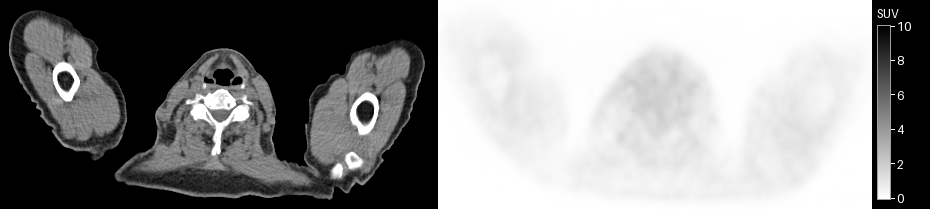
[18F]FDG PET/CT, axial view; CT on the left, PET in inverted gray scale on the right.
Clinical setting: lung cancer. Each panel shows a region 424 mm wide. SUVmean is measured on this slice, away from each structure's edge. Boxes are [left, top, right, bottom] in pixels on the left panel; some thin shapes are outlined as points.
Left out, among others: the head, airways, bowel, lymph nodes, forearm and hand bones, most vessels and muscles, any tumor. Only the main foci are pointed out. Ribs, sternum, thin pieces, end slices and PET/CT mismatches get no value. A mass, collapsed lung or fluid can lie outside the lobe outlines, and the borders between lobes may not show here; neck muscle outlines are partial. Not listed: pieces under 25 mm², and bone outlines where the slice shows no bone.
Level of the middle cervical spine.
On this slice:
Left clavicle: [331, 163, 342, 177]
Left humerus: [350, 93, 377, 136]; SUVmean 0.8
Right humerus: [53, 63, 79, 101]; SUVmean 0.6
Left scapula: [342, 152, 363, 169]
Cervical vertebrae (parts of two levels): [187, 90, 235, 107] and [242, 96, 250, 103] and outline 196,101 197,104 204,105 210,117 217,122 226,121 239,105 247,107 246,114 234,114 232,120 221,128 218,145 220,152 213,154 216,127 204,112 194,109 193,102 and [191, 108, 212, 124] and [233, 113, 249, 120]; SUVmean 1.8